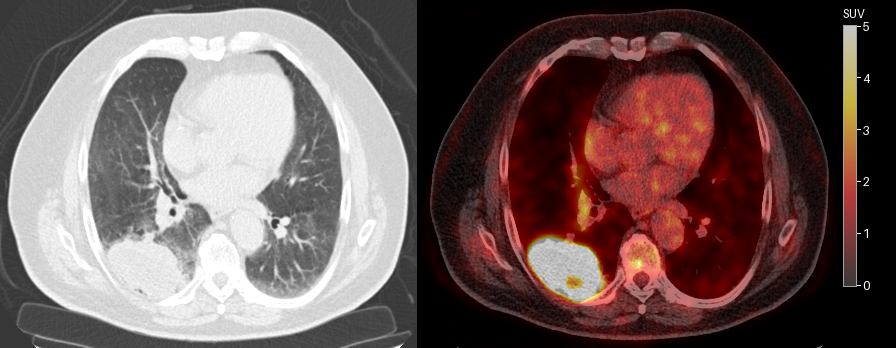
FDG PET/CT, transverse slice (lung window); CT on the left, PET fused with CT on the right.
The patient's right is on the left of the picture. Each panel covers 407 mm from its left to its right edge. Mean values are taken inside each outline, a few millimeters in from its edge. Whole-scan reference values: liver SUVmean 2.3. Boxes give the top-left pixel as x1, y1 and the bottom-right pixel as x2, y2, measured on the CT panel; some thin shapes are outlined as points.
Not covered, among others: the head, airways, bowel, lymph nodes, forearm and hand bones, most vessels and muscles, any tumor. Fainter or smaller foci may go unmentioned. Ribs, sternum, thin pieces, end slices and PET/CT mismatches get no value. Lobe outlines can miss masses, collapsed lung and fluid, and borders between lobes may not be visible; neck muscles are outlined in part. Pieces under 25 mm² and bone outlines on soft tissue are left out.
The slice passes through the chest.
Left lower lobe x1=245 y1=195 x2=339 y2=297: SUVmean 0.9, well below the liver. The right lower lobe is at x1=153 y1=204 x2=211 y2=250 and x1=96 y1=207 x2=154 y2=242 and x1=186 y1=260 x2=193 y2=268, SUVmean 0.9, well below the liver. Right middle lobe x1=88 y1=58 x2=185 y2=217: SUVmean 0.6, well below the liver. The left upper lobe is at x1=257 y1=50 x2=341 y2=215, SUVmean 0.7, well below the liver. Right upper lobe: x1=89 y1=189 x2=112 y2=225. Myocardium outline 265,73 281,76 289,84 295,101 295,122 289,148 281,162 269,171 262,171 259,164 276,148 285,123 285,96 276,83 265,82 256,86 247,101 242,131 239,134 226,131 246,84: SUVmean 1.6, below the liver. Left atrium x1=191 y1=161 x2=259 y2=205: SUVmean 1.5, below the liver. Right atrium, x1=162 y1=120 x2=196 y2=171, SUVmean 1.9, below the liver. Left ventricle, x1=228 y1=83 x2=284 y2=166, SUVmean 1.7, below the liver. Right ventricle, x1=190 y1=72 x2=256 y2=129, SUVmean 1.6, below the liver. Aorta, x1=231 y1=210 x2=262 y2=251 and x1=196 y1=136 x2=225 y2=162, SUVmean 1.7, below the liver. Left deep back muscles x1=226 y1=297 x2=265 y2=317: SUVmean 0.7. Right deep back muscles, x1=173 y1=295 x2=215 y2=316, SUVmean 0.9. The left scapula is at x1=358 y1=220 x2=374 y2=244. The right scapula is at outline 60,226 71,236 77,256 88,265 89,269 79,265 72,253 63,244 58,234 58,227. Sternum: x1=196 y1=44 x2=221 y2=59. Vertebrae (parts of three levels), x1=199 y1=235 x2=250 y2=300 and x1=208 y1=289 x2=232 y2=302 and x1=217 y1=304 x2=224 y2=312, SUVmean 2.2. Right ribs: x1=103 y1=68 x2=121 y2=94 and x1=79 y1=143 x2=86 y2=181 and outline 86,209 95,228 106,270 88,238 84,215 and outline 198,270 202,272 202,279 187,298 179,302 161,303 185,289 193,281. Left ribs at x1=284 y1=50 x2=301 y2=69 and x1=335 y1=108 x2=346 y2=152 and x1=340 y1=183 x2=349 y2=222 and outline 333,265 330,276 313,297 288,306 264,304 239,278 241,271 243,279 268,298 294,300 309,293.
An area of increased uptake lies in the chest, right of the midline, next to the right lower lobe and a right rib, covering x1=106 y1=236 x2=183 y2=302; peak above SUV 5, the top of the scale. A focus of increased uptake lies in the chest, right of the midline, at x1=161 y1=205 x2=166 y2=215; peak SUV 3.5 in this picture.